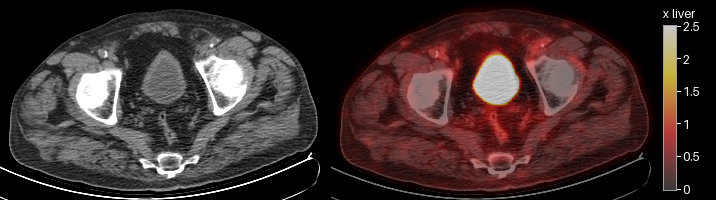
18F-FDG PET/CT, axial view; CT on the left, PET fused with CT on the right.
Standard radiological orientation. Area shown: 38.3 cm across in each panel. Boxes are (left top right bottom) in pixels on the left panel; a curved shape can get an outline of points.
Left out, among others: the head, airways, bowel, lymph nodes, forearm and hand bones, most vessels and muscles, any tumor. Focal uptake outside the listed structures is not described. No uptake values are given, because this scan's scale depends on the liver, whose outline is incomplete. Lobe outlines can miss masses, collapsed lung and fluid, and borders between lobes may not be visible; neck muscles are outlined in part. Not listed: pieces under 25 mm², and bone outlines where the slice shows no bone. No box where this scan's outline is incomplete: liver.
Pelvis.
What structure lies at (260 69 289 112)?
Left gluteus medius.
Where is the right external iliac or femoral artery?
At (98 50 106 58).
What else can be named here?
Right gluteus minimus: outline 57,83 90,120 78,119 67,111 56,94
Left gluteus minimus: outline 263,61 269,63 266,79 256,98 243,106 243,101
Urinary bladder: (142 51 184 100)
Right iliopsoas: (62 53 103 72)
Sacrum: (140 152 198 177)
Left gluteus maximus: (198 110 296 172)
Left ilium and acetabulum: (196 56 245 114)
Right ilium and acetabulum: (77 69 121 124)
Left external iliac or femoral vein: (199 43 208 55)
Right external iliac or femoral vein: (108 53 117 62)
Right gluteus maximus: (31 133 139 177)
Left external iliac or femoral artery: (209 37 218 46)
Left femur: (219 67 241 87)
Left iliopsoas: (213 37 250 58)
Right gluteus medius: (23 90 62 130)